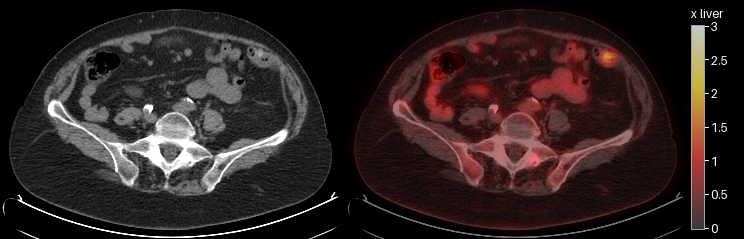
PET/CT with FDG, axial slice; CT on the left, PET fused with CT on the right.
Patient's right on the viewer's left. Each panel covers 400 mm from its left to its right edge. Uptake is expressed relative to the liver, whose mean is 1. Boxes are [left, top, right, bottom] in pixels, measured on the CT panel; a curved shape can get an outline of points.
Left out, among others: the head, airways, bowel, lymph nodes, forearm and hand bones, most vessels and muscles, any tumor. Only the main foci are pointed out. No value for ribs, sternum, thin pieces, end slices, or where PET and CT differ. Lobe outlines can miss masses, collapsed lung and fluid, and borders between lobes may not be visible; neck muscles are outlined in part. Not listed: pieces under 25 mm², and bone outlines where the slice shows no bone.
Pelvic level.
[{"structure": "left iliac artery", "location": "[183, 98, 195, 110]"}, {"structure": "right iliac artery", "location": "[143, 104, 151, 112]"}, {"structure": "left iliac vein", "location": "[173, 102, 188, 113]"}, {"structure": "right iliac vein", "location": "[144, 112, 155, 122]"}, {"structure": "left deep back muscles", "location": "[171, 172, 202, 195]", "uptake": "mean uptake 0.3 times the liver's"}, {"structure": "right deep back muscles", "location": "[138, 167, 161, 191]", "uptake": "mean uptake 0.3 times the liver's"}, {"structure": "right gluteus maximus", "location": "[96, 170, 115, 181]"}, {"structure": "left gluteus medius", "location": "[227, 147, 278, 174]", "uptake": "mean uptake 0.2 times the liver's"}, {"structure": "right gluteus medius", "location": "outline 55,120 82,132 96,142 109,154 112,164 107,165 86,154 60,136 53,124", "uptake": "mean uptake 0.3 times the liver's"}, {"structure": "left psoas", "location": "[202, 110, 222, 132]", "uptake": "mean uptake 0.3 times the liver's"}, {"structure": "right psoas", "location": "[116, 108, 141, 125]", "uptake": "mean uptake 0.3 times the liver's"}, {"structure": "right iliacus", "location": "[80, 122, 117, 140]"}, {"structure": "left ilium", "location": "outline 283,130 287,133 281,142 249,151 236,158 224,170 213,188 208,190 203,178 213,166 217,155 250,146", "uptake": "mean uptake 0.5 times the liver's"}, {"structure": "right ilium", "location": "outline 51,101 58,101 75,122 101,139 121,145 123,155 137,168 137,175 131,185 123,182 115,170 111,154 99,141 84,130 49,113 48,106", "uptake": "mean uptake 0.6 times the liver's"}, {"structure": "sacrum", "location": "outline 157,133 175,138 188,137 206,149 211,157 178,167 167,178 164,171 148,157 122,147", "uptake": "mean uptake 0.6 times the liver's"}, {"structure": "vertebra", "location": "[156, 112, 194, 135]", "uptake": "mean uptake 0.5 times the liver's"}]